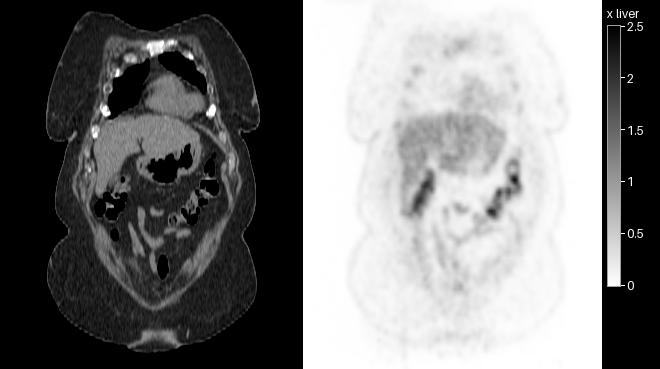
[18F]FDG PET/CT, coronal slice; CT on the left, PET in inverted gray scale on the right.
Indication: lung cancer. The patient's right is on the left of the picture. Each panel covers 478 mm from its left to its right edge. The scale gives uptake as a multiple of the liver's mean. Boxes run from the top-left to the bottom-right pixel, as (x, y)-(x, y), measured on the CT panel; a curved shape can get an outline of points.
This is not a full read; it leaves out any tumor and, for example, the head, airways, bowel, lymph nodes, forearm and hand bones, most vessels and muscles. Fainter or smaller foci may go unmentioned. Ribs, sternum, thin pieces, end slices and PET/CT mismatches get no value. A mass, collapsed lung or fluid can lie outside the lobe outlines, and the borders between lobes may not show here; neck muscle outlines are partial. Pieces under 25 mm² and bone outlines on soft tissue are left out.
The plane lies in the front part of the trunk.
[{"structure": "gallbladder", "location": "(108, 175)-(118, 183)"}, {"structure": "liver", "location": "(95, 116)-(198, 193)", "uptake": "mean uptake on this slice 0.9 times the whole liver's mean"}, {"structure": "right middle lobe", "location": "(110, 75)-(145, 115)", "uptake": "mean uptake 0.2 times the liver's"}, {"structure": "left upper lobe", "location": "(160, 56)-(205, 90)", "uptake": "mean uptake 0.1 times the liver's"}, {"structure": "right upper lobe", "location": "(124, 63)-(148, 77)"}, {"structure": "stomach", "location": "(136, 141)-(201, 183)", "uptake": "mean uptake 0.6 times the liver's"}, {"structure": "myocardium", "location": "(191, 94)-(203, 108)"}, {"structure": "right ventricle", "location": "(147, 75)-(194, 118)", "uptake": "mean uptake 0.5 times the liver's"}, {"structure": "sternum", "location": "(147, 41)-(165, 55)"}, {"structure": "right ribs", "location": "(110, 69)-(117, 74) and (100, 103)-(108, 112) and (92, 128)-(96, 133)"}]
Further areas of uptake in the abdomen or pelvis: (186, 210)-(190, 212) and (121, 184)-(123, 187); highest among them: peak uptake 2.1 times the liver's mean.